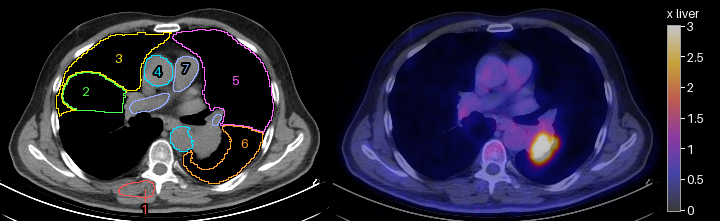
[18F]FDG PET/CT, axial slice; CT on the left, PET fused with CT on the right.
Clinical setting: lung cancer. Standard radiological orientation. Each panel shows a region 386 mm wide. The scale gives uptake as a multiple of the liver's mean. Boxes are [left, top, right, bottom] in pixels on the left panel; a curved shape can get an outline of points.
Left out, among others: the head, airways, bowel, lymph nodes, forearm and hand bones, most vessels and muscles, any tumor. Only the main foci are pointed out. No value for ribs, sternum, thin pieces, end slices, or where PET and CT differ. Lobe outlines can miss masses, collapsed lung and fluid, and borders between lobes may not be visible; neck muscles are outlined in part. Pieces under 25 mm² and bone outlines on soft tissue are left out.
Thoracic level.
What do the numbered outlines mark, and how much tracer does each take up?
1: right deep back muscles, mean uptake 0.4 times the liver's
2: right middle lobe, mean uptake 0.2 times the liver's
3: right upper lobe, mean uptake 0.2 times the liver's
4: aorta, mean uptake 0.8 times the liver's
5: left upper lobe, mean uptake 0.2 times the liver's
6: left lower lobe, mean uptake 0.3 times the liver's
7: pulmonary artery, mean uptake 0.8 times the liver's
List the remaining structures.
Right lower lobe: [59, 111, 162, 177]; mean uptake 0.3 times the liver's
Left deep back muscles: [163, 183, 193, 199]; mean uptake 0.4 times the liver's
Left scapula: outline 300,134 302,135 302,139 299,144 289,150 276,163 263,170 259,169 262,166 279,159 286,151 288,145
Right scapula: [29, 145, 73, 175]
Sternum: [154, 24, 179, 32]
Vertebrae (parts of two levels): [142, 140, 185, 187] and [156, 184, 160, 192]; mean uptake 0.9 times the liver's
Right ribs: [75, 44, 91, 57] and [53, 77, 60, 92] and [51, 112, 58, 135] and [62, 152, 85, 179]
Left ribs: [239, 40, 256, 52] and [271, 83, 278, 103] and [262, 128, 273, 153] and [174, 162, 179, 168] and outline 244,172 245,176 243,179 232,188 227,190 213,189 213,187 224,184
A focus of increased uptake lies in the left lung field, in or next to the left lower lobe, at [195, 128, 227, 166]; peak over 3 x liver, where the scale ends.